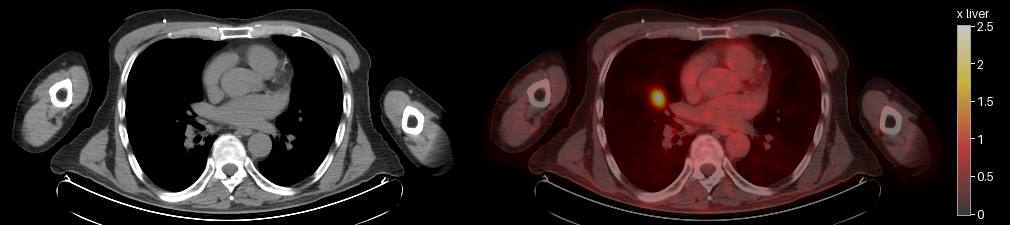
PET/CT with FDG, axial slice; left: CT; right: fused PET/CT.
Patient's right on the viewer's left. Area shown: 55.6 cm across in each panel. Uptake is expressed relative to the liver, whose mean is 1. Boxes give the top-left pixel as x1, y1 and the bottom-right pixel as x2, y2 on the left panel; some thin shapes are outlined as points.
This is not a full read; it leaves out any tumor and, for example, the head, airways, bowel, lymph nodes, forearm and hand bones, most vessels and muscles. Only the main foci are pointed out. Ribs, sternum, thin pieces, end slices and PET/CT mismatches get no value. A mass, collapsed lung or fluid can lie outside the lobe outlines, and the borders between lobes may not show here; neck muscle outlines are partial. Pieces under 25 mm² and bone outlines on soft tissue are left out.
Chest.
[{"structure": "left lower lobe", "location": "x1=259 y1=133 x2=328 y2=185", "uptake": "mean uptake 0.3 times the liver's"}, {"structure": "right lower lobe", "location": "x1=133 y1=131 x2=215 y2=191", "uptake": "mean uptake 0.4 times the liver's"}, {"structure": "right middle lobe", "location": "x1=125 y1=72 x2=201 y2=146", "uptake": "mean uptake 0.2 times the liver's"}, {"structure": "left upper lobe", "location": "x1=274 y1=36 x2=342 y2=148", "uptake": "mean uptake 0.2 times the liver's"}, {"structure": "right upper lobe", "location": "x1=128 y1=38 x2=219 y2=80", "uptake": "mean uptake 0.2 times the liver's"}, {"structure": "left atrium", "location": "x1=220 y1=96 x2=274 y2=127", "uptake": "mean uptake 0.7 times the liver's"}, {"structure": "right atrium", "location": "x1=201 y1=60 x2=223 y2=94", "uptake": "mean uptake 0.7 times the liver's"}, {"structure": "right ventricle", "location": "x1=220 y1=45 x2=277 y2=76", "uptake": "mean uptake 0.6 times the liver's"}, {"structure": "aorta", "location": "x1=220 y1=69 x2=252 y2=96 and x1=247 y1=133 x2=272 y2=156", "uptake": "mean uptake 0.7 times the liver's"}, {"structure": "left deep back muscles", "location": "x1=236 y1=183 x2=269 y2=201", "uptake": "mean uptake 0.3 times the liver's"}, {"structure": "right deep back muscles", "location": "x1=198 y1=183 x2=226 y2=202", "uptake": "mean uptake 0.4 times the liver's"}, {"structure": "left humerus", "location": "x1=402 y1=106 x2=423 y2=134", "uptake": "mean uptake 0.1 times the liver's"}, {"structure": "right humerus", "location": "x1=49 y1=79 x2=71 y2=106", "uptake": "mean uptake 0.2 times the liver's"}, {"structure": "sternum", "location": "x1=218 y1=27 x2=252 y2=38"}, {"structure": "vertebrae (parts of two levels)", "location": "x1=213 y1=138 x2=245 y2=178 and x1=222 y1=177 x2=241 y2=191"}, {"structure": "right ribs", "location": "x1=122 y1=52 x2=136 y2=83 and x1=119 y1=99 x2=124 y2=117 and x1=119 y1=127 x2=127 y2=147 and x1=129 y1=155 x2=142 y2=180 and outline 208,160 213,166 213,172 199,192 175,201 162,198 165,193 182,192 195,183 205,171"}, {"structure": "left ribs", "location": "x1=296 y1=30 x2=311 y2=38 and x1=333 y1=56 x2=346 y2=80 and x1=343 y1=95 x2=350 y2=114 and x1=336 y1=125 x2=344 y2=144 and x1=313 y1=155 x2=331 y2=181 and outline 248,161 266,180 278,187 290,189 291,193 280,194 260,186 247,171"}]
Focal uptake in the right lung field, in or next to the right middle lobe, at x1=173 y1=90 x2=186 y2=106: peak over 2.5 x liver, where the scale ends.